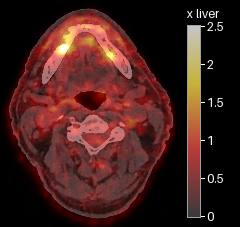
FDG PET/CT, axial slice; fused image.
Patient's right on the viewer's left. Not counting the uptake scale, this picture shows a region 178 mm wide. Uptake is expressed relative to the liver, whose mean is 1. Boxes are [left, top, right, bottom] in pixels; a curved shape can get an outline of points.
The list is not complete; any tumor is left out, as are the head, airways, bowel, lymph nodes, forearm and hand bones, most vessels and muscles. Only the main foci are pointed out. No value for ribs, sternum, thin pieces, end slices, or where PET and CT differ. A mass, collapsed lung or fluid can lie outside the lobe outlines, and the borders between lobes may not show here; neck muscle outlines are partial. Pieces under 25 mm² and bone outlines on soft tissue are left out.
Level of the middle cervical spine.
| Structure | Location | Uptake |
|---|---|---|
| cervical vertebrae (parts of two levels) | outline 92,114 106,122 108,129 81,132 80,136 90,147 99,147 112,133 123,133 123,136 117,141 107,142 97,153 90,155 82,142 67,139 67,127 72,124 70,117 75,122 82,122 and [113, 127, 123, 132] | mean uptake 0.6 times the liver's |
There is a focus of increased uptake at the level of the middle of the neck, over 4 cm in front of the spine (peak above 2.5 times the liver's mean, the top of the scale), at [56, 29, 74, 54]. A focus of increased uptake lies at the level of the middle of the neck, over 4 cm in front of the spine, at [103, 50, 114, 60]; peak uptake 2.1 times the liver's mean.